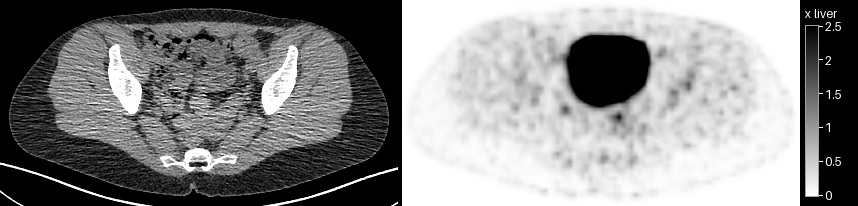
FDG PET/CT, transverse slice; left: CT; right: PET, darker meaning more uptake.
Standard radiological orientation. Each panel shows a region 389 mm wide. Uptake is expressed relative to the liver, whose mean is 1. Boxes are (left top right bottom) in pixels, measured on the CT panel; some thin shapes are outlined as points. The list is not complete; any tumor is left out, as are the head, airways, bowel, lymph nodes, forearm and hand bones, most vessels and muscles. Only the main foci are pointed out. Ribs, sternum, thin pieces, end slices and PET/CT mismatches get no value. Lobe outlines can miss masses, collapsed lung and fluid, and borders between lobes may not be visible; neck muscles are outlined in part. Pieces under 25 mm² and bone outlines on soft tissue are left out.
Pelvic level.
Left external iliac artery: (255 50 264 58). The right external iliac artery is at (143 46 150 55). Left external iliac vein: (246 57 256 72). Right external iliac vein: (149 56 158 65). Left gluteus maximus, outline 339,106 344,107 338,130 333,135 291,145 253,166 240,166 240,156 266,131 277,126 295,125, mean uptake 0.3 times the liver's. Right gluteus maximus, outline 62,106 93,114 108,122 121,123 145,140 158,156 161,169 146,166 136,156 111,142 66,129 58,118, mean uptake 0.3 times the liver's. The left gluteus medius is at (286 39 347 121), mean uptake 0.4 times the liver's. Right gluteus medius (52 39 101 110): mean uptake 0.4 times the liver's. Left gluteus minimus (291 45 315 102): mean uptake 0.4 times the liver's. Right gluteus minimus, (88 39 117 104), mean uptake 0.4 times the liver's. Left iliopsoas (255 29 299 76): mean uptake 0.4 times the liver's. Right iliopsoas (106 28 148 78): mean uptake 0.5 times the liver's. Left ilium, (262 45 298 113), mean uptake 0.8 times the liver's. The right ilium is at (108 45 141 113), mean uptake 0.7 times the liver's. The sacrum is at (160 148 236 170), mean uptake 0.6 times the liver's.
Further areas of uptake in the abdomen or pelvis: (164 35 247 106); peak above 2.5 times the liver's mean, the top of the scale.